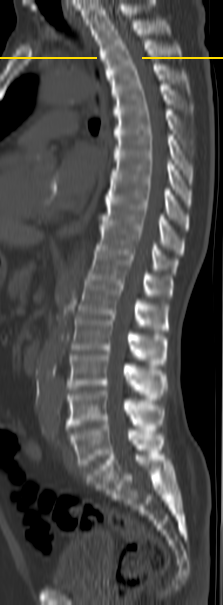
Sagittal CT along the spine; the yellow line, broken over the vertebra, marks the level of the next picture.
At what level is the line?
Level: T3.
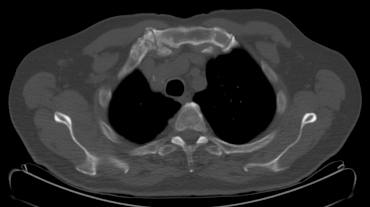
Axial CT, bone window.
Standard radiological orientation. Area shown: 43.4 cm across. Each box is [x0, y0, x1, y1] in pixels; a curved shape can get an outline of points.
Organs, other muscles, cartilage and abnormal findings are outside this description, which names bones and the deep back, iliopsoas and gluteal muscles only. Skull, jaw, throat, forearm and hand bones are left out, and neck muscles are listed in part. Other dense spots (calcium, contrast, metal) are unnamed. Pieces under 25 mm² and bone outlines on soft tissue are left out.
T3 at [175, 103, 204, 131] and [175, 142, 196, 164]. Part of T4: [158, 145, 174, 155] and [206, 145, 221, 155] and [172, 137, 183, 142] and [197, 137, 206, 143]. Left rib 1: [222, 34, 237, 51]. The left rib 2 is at [262, 62, 276, 80]. The left rib 3 is at [277, 92, 285, 113]. Left rib 4: outline 206,131 214,138 235,146 256,142 273,132 274,135 266,144 254,150 225,152 208,138. Right rib 1 at outline 141,38 146,52 135,67 119,77 129,58 131,48. Right rib 2 at [99, 90, 109, 106]. Right rib 3: [100, 122, 115, 141]. Right rib 4 at [131, 139, 166, 155]. Sternum: [156, 26, 212, 47]. The left clavicle is at [204, 48, 211, 51]. The right clavicle is at [159, 47, 171, 54]. Left scapula: outline 309,112 314,113 316,119 303,126 297,141 281,155 278,160 280,169 274,170 264,166 251,166 245,169 248,164 265,163 274,159 293,143 299,135 303,116. The right scapula is at outline 56,112 69,116 74,137 89,152 95,155 101,151 103,154 110,153 121,159 127,165 127,170 104,160 96,167 94,174 79,170 77,168 85,161 86,155 73,140 69,129 63,123 55,121. Left paraspinal muscles: [194, 149, 220, 169]. Right paraspinal muscles: [157, 150, 185, 169].